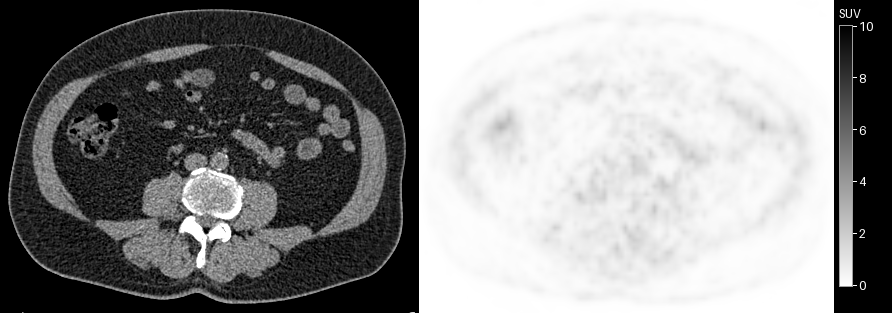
FDG PET/CT, transverse slice; CT on the left, PET in inverted gray scale on the right.
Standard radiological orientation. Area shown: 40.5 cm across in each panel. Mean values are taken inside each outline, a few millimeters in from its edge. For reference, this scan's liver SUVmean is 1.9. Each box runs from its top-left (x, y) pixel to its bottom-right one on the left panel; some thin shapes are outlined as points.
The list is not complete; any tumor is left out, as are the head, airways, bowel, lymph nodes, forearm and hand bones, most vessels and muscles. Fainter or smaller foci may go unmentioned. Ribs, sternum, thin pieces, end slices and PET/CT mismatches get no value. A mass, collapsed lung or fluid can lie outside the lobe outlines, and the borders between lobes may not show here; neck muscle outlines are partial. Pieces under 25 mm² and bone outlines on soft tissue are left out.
Abdominal level.
Aorta (211, 152) to (228, 170): mean SUV 1.5, below the liver. The IVC is at (184, 152) to (206, 168), mean SUV 1.0, below the liver. Left paraspinal muscles, (209, 237) to (274, 279), mean SUV 0.9. The right paraspinal muscles are at (126, 232) to (194, 274), mean SUV 0.7. Left psoas muscle (241, 182) to (274, 225): mean SUV 1.0. Right psoas muscle (144, 174) to (182, 214): mean SUV 1.1. Vertebrae (parts of two levels): (218, 202) to (240, 217) and (180, 217) to (194, 231) and outline (194, 222) (199, 225) (205, 237) (203, 243) (203, 259) (205, 261) (200, 267) (197, 265) (197, 259) (203, 243) (186, 231) (187, 226) and (221, 223) to (230, 239) and (211, 228) to (227, 239).